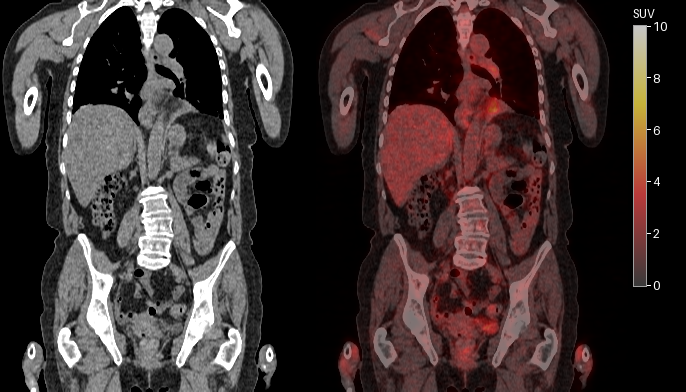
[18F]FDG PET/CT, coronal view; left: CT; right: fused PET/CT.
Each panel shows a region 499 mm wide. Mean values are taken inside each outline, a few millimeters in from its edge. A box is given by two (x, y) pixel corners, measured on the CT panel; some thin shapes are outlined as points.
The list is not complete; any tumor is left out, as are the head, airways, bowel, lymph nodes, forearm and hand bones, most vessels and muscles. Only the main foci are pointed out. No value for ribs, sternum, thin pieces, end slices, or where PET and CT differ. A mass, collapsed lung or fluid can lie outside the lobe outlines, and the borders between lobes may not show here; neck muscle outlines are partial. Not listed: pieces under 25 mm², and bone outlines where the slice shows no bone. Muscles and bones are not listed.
The plane lies in the middle of the trunk.
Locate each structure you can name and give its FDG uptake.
[{"structure": "right adrenal gland", "location": "(130, 141)-(135, 160)"}, {"structure": "urinary bladder", "location": "(170, 323)-(181, 331)"}, {"structure": "liver", "location": "(65, 105)-(134, 205)", "uptake": "SUVmean 2.2"}, {"structure": "left lower lobe", "location": "(173, 83)-(182, 97) and (209, 111)-(216, 113)"}, {"structure": "right lower lobe", "location": "(72, 56)-(145, 123)", "uptake": "SUVmean 0.7, well below the liver"}, {"structure": "left upper lobe", "location": "(157, 9)-(221, 112)", "uptake": "SUVmean 0.6, well below the liver"}, {"structure": "right upper lobe", "location": "(77, 8)-(140, 83)", "uptake": "SUVmean 0.5, well below the liver"}, {"structure": "pancreas", "location": "(171, 154)-(199, 170)", "uptake": "SUVmean 1.6, below the liver"}, {"structure": "stomach", "location": "(168, 126)-(185, 147)", "uptake": "SUVmean 1.7, below the liver"}, {"structure": "aorta", "location": "(146, 113)-(163, 177) and (154, 36)-(172, 55)", "uptake": "SUVmean 1.9, similar to the liver"}, {"structure": "left iliac vein", "location": "(169, 263)-(184, 278)"}, {"structure": "pulmonary artery", "location": "(163, 58)-(176, 65)"}]
On PET there is increased uptake at (169, 326)-(172, 327), in or next to the urinary bladder (peak SUV 4.2 in this picture).
There is a focus of increased uptake in the chest, left of the midline, next to the left upper lobe and the pulmonary artery (peak SUV 4.3 in this picture), at (172, 68)-(181, 74).